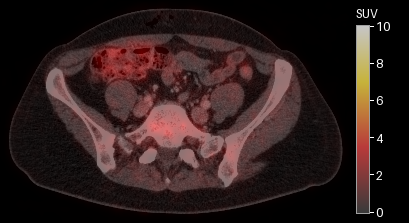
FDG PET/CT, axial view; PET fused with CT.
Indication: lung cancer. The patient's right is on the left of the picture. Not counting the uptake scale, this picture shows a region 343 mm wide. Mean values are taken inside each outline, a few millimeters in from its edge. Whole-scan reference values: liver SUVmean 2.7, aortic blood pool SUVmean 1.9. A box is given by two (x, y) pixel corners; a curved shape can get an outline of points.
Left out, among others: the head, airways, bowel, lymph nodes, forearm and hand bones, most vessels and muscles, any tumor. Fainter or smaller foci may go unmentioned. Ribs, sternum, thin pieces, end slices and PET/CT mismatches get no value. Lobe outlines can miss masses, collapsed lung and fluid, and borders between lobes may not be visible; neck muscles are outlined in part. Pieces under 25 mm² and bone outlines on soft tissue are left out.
Pelvic level.
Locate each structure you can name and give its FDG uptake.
Anatomy and uptake:
Left iliac artery: (201, 100)-(210, 108)
Right iliac artery: (144, 94)-(151, 102)
Left iliac vein: (191, 106)-(208, 123)
Right iliac vein: (134, 101)-(148, 116)
Left deep back muscles: (174, 167)-(216, 190); SUVmean about 0.8
Right deep back muscles: (115, 160)-(163, 188); SUVmean about 0.9
Left gluteus medius: outline (292, 87) (296, 87) (299, 95) (293, 125) (282, 139) (253, 162) (241, 165) (241, 154) (247, 140) (283, 103); SUVmean about 0.7
Right gluteus medius: outline (54, 101) (79, 118) (93, 141) (93, 153) (87, 153) (57, 116) (52, 106); SUVmean about 0.5
Left psoas: (211, 84)-(242, 117); SUVmean about 0.8
Left iliacus: outline (271, 80) (273, 85) (270, 96) (259, 113) (245, 125) (229, 131) (229, 127) (263, 93); SUVmean about 0.8
Right psoas: (106, 81)-(136, 116); SUVmean about 0.8
Right iliacus: outline (75, 98) (97, 110) (110, 126) (106, 128) (87, 116) (78, 106)
Left ilium: outline (277, 60) (290, 64) (290, 85) (277, 105) (243, 141) (237, 155) (236, 176) (224, 185) (218, 176) (218, 167) (226, 153) (224, 138) (250, 124) (266, 105) (275, 82); SUVmean about 1.3
Right ilium: outline (54, 69) (62, 72) (66, 91) (83, 113) (101, 129) (114, 135) (114, 166) (106, 171) (98, 166) (97, 149) (83, 121) (73, 109) (47, 93) (47, 77); SUVmean about 1.1
Sacrum: (126, 106)-(222, 157) and (146, 154)-(154, 162) and (120, 140)-(128, 151); SUVmean about 2.2